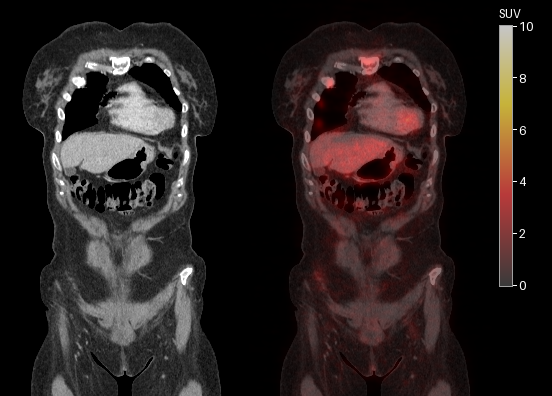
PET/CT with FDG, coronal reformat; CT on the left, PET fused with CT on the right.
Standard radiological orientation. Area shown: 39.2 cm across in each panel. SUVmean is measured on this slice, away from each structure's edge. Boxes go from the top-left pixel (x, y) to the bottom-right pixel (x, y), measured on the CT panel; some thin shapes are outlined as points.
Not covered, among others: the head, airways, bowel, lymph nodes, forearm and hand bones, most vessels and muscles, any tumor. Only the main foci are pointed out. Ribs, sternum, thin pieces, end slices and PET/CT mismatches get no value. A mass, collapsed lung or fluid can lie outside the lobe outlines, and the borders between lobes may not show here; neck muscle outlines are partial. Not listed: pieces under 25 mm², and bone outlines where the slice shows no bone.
The plane lies in the front part of the trunk.
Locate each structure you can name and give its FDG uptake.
| Structure | Location | Uptake |
|---|---|---|
| gallbladder | (64, 167) to (75, 174) | - |
| liver | (60, 132) to (144, 172) | SUVmean 2.4 |
| right middle lobe | (63, 92) to (102, 138) | SUVmean 0.4 |
| left upper lobe | outline (143, 64) (154, 64) (167, 77) (170, 87) (179, 102) (179, 110) (170, 105) (155, 87) (131, 74) (131, 68) (140, 67) | SUVmean 0.4 |
| right upper lobe | (75, 73) to (105, 93) | - |
| stomach | (105, 144) to (153, 180) | SUVmean 1.1 |
| myocardium | (154, 107) to (174, 128) | - |
| right ventricle | (110, 83) to (161, 135) | SUVmean 1.4 |
| left iliopsoas | (176, 293) to (184, 319) | - |
| left ilium | (180, 267) to (191, 284) | - |
| sternum | (112, 56) to (129, 74) | - |
| right ribs | (72, 77) to (83, 86) and (63, 94) to (70, 99) and (58, 109) to (64, 119) and (56, 131) to (60, 141) and (53, 154) to (59, 167) | - |
| left ribs | (164, 69) to (169, 76) and (173, 88) to (179, 95) and (182, 104) to (186, 111) and (181, 126) to (186, 136) and (183, 150) to (188, 163) | - |